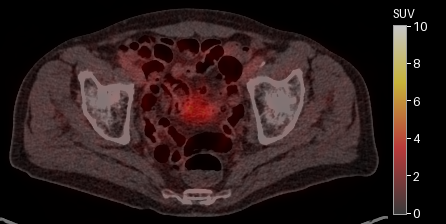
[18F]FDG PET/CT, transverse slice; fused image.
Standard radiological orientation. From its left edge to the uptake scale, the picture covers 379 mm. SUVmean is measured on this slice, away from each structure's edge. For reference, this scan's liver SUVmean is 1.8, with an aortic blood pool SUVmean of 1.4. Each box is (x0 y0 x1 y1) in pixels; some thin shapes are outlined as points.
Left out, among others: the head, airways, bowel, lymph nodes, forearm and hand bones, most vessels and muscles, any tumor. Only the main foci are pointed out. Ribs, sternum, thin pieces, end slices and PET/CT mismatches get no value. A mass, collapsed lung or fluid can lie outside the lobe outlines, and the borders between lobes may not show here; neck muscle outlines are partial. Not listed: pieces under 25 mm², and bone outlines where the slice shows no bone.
The slice passes through the pelvis.
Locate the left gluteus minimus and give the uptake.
Outline 316,68 322,69 328,80 322,110 303,133 287,141 312,94; SUVmean about 0.7.
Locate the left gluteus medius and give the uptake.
Outline 333,74 342,75 351,92 348,133 334,141 293,145 314,131 329,113; SUVmean about 0.6.
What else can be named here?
Right iliopsoas: (73 51 128 84); SUVmean about 0.7
Right ilium and acetabulum: (78 71 134 144); SUVmean about 0.6
Left external iliac or femoral artery: (253 55 265 67)
Right external iliac or femoral vein: (130 66 143 85)
Right gluteus maximus: outline 33,135 47,145 72,146 132,169 151,183 158,196 152,198 135,188 81,171 38,164 30,155; SUVmean about 0.5
Right gluteus minimus: outline 59,72 65,72 68,77 69,96 97,136 73,127 59,110 53,98; SUVmean about 0.6
Left gluteus maximus: outline 349,132 354,134 355,142 352,156 346,161 309,165 251,195 241,193 246,180 259,169 301,149 342,139; SUVmean about 0.5
Left iliopsoas: (263 45 306 78); SUVmean about 0.7
Left ilium and acetabulum: (247 69 303 144); SUVmean about 0.5
Left external iliac or femoral vein: (243 62 255 79)
Right external iliac or femoral artery: (119 59 131 68)
Right gluteus medius: (29 75 68 145); SUVmean about 0.6
Sacrum: (163 189 229 204); SUVmean about 0.7